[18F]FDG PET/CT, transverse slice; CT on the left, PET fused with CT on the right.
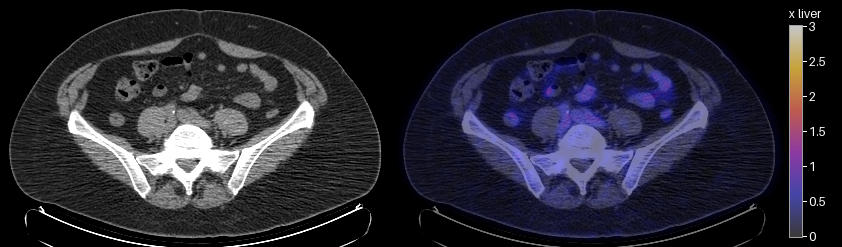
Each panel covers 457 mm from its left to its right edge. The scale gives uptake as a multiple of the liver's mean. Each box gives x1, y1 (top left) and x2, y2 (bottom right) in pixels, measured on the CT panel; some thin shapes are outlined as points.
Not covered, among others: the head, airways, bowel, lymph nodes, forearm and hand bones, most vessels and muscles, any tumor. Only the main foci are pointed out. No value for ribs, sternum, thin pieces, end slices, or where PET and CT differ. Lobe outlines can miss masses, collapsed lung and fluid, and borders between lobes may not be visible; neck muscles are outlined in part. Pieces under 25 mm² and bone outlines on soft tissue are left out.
Pelvis.
Left iliac artery: x1=190 y1=108 x2=210 y2=125. The right iliac artery is at x1=165 y1=103 x2=175 y2=117. Left iliac vein at x1=177 y1=110 x2=207 y2=127. Right iliac vein: x1=164 y1=117 x2=175 y2=130. Left deep back muscles, x1=195 y1=178 x2=228 y2=207, mean uptake 0.3 times the liver's. Right deep back muscles, x1=151 y1=179 x2=183 y2=207, mean uptake 0.3 times the liver's. Left gluteus medius, outline 301,128 307,131 305,141 270,173 256,181 249,181 248,176 262,154 279,139, mean uptake 0.2 times the liver's. The right gluteus medius is at outline 75,137 91,141 111,153 125,170 128,183 95,163 76,145, mean uptake 0.2 times the liver's. The left psoas is at x1=213 y1=109 x2=245 y2=135, mean uptake 0.3 times the liver's. Left iliacus at outline 275,125 278,125 263,138 251,145 245,145 245,143 253,136 266,128. Right psoas x1=138 y1=108 x2=165 y2=138: mean uptake 0.3 times the liver's. The right iliacus is at x1=109 y1=136 x2=130 y2=149. The left ilium is at outline 303,102 308,103 312,109 311,125 287,133 268,145 250,166 241,187 234,194 228,183 242,151 280,129, mean uptake 0.4 times the liver's. The right ilium is at outline 73,111 95,132 132,155 149,186 144,197 135,189 126,168 110,150 70,131 68,123, mean uptake 0.5 times the liver's. Sacrum, x1=137 y1=146 x2=238 y2=193, mean uptake 0.5 times the liver's. Vertebra x1=166 y1=125 x2=210 y2=146: mean uptake 0.5 times the liver's.